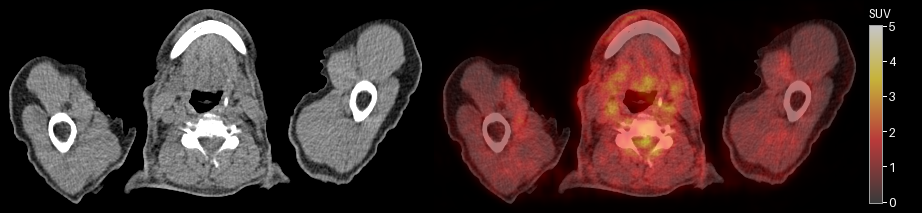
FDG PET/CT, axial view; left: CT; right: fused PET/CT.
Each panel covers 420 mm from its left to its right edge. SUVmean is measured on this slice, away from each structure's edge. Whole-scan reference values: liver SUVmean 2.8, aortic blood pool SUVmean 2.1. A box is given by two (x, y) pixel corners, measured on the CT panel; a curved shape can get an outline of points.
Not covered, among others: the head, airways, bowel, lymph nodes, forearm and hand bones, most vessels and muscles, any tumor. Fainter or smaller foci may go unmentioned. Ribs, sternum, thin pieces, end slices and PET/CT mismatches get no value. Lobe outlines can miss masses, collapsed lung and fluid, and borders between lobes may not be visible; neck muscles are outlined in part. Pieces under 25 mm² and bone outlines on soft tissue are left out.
Level of the middle cervical spine.
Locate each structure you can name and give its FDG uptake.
[{"structure": "left humerus", "location": "(350, 79)-(376, 120)", "uptake": "SUVmean 0.8"}, {"structure": "right humerus", "location": "(49, 112)-(75, 151)", "uptake": "SUVmean 0.8"}, {"structure": "cervical vertebra", "location": "(182, 120)-(239, 150)", "uptake": "SUVmean 2.4"}]